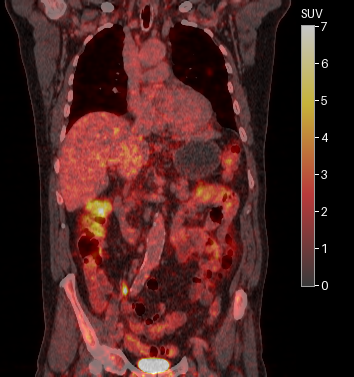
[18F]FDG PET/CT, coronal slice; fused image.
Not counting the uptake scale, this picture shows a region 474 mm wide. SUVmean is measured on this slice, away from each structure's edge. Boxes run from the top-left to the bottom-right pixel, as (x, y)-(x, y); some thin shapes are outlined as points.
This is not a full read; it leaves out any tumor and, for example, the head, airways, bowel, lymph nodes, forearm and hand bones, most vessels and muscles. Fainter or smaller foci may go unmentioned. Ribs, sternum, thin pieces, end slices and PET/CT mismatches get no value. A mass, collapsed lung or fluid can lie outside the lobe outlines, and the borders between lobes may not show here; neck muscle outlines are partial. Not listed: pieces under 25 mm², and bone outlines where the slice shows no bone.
The plane lies in the middle of the trunk.
| Structure | Location | Uptake |
|---|---|---|
| urinary bladder | (136, 360)-(169, 370) | peak above SUV 7, the top of the scale |
| liver | (59, 113)-(149, 211) and (201, 129)-(218, 138) and (176, 139)-(180, 142) | SUVmean 2.3 |
| right lower lobe | (67, 96)-(125, 130) | SUVmean 0.6 |
| right middle lobe | (73, 81)-(125, 98) | SUVmean 0.5 |
| left upper lobe | (169, 24)-(235, 128) | SUVmean 0.4 |
| right upper lobe | (73, 26)-(125, 85) | SUVmean 0.4 |
| pancreas | (175, 180)-(188, 200) and (124, 199)-(134, 211) | SUVmean 1.7 |
| stomach | (172, 139)-(220, 179) | SUVmean 0.5 |
| left thyroid lobe | (153, 0)-(156, 14) | - |
| myocardium | outline (183, 86) (194, 88) (203, 94) (208, 99) (213, 111) (211, 119) (205, 127) (189, 134) (171, 132) (165, 127) (165, 116) (173, 126) (189, 128) (200, 122) (204, 115) (203, 105) (199, 98) (187, 93) (178, 93) (179, 88) | SUVmean 1.3 |
| left atrium | (145, 88)-(177, 113) | SUVmean 1.8 |
| right atrium | (129, 94)-(159, 127) | SUVmean 1.7 |
| left ventricle | (167, 94)-(203, 127) | SUVmean 1.6 |
| aorta | (145, 214)-(164, 265) and (139, 41)-(164, 67) | SUVmean 1.6 |
| left iliac or femoral artery | (191, 338)-(208, 350) and (210, 369)-(213, 374) | - |
| right iliac or femoral artery | (130, 263)-(152, 295) and (118, 323)-(121, 329) | SUVmean 1.6 |
| left iliac or femoral vein | (193, 343)-(208, 376) | SUVmean 1.3 |
| right iliac or femoral vein | (115, 330)-(122, 342) | - |
| inferior vena cava | (132, 118)-(150, 138) | SUVmean 1.4 |
| portal and splenic vein | (107, 158)-(117, 164) and (169, 184)-(175, 192) | - |
| pulmonary artery | (140, 64)-(167, 82) | SUVmean 1.4 |
| right gluteus medius | (48, 293)-(66, 359) | SUVmean 0.8 |
| right gluteus minimus | (67, 302)-(78, 348) | SUVmean 0.8 |
| left iliopsoas | (212, 306)-(234, 367) | SUVmean 0.8 |
| right iliopsoas | (79, 300)-(116, 346) and (77, 373)-(84, 376) | SUVmean 1.0 |
| left hip bone | (157, 356)-(186, 376) and (234, 289)-(246, 318) | SUVmean 1.9 |
| right hip bone | outline (67, 274) (72, 274) (73, 276) (74, 295) (92, 328) (98, 344) (105, 345) (111, 349) (118, 349) (134, 368) (140, 369) (145, 373) (155, 373) (155, 376) (137, 376) (128, 368) (122, 374) (117, 374) (104, 368) (103, 364) (87, 350) (73, 306) (63, 287) (59, 286) (61, 279) (65, 278) | SUVmean 1.9 |
| left clavicle | (179, 2)-(190, 12) | - |
| right clavicle | (101, 2)-(112, 12) | - |
| right femur | (88, 360)-(101, 374) | - |
| right humerus | (41, 0)-(65, 18) | SUVmean 0.9 |
| right ribs | (98, 24)-(112, 31) and (84, 36)-(91, 44) and (73, 56)-(77, 65) and (69, 75)-(72, 85) and (68, 92)-(72, 100) and (64, 105)-(69, 115) and (60, 126)-(64, 140) and (55, 159)-(58, 172) and (57, 193)-(62, 203) and (61, 223)-(63, 226) | - |
| left ribs | (181, 21)-(196, 27) and (204, 30)-(211, 37) and (219, 45)-(225, 55) and (225, 64)-(231, 72) and (228, 83)-(231, 93) and (233, 101)-(238, 113) and (239, 128)-(246, 140) and (248, 171)-(253, 187) | - |
There is also increased uptake at (90, 221)-(102, 235) and (122, 285)-(127, 293) (brightest of these: peak above SUV 7, the top of the scale), outside the named organs. Uptake is also increased at (86, 201)-(110, 218) (peak above SUV 7, the top of the scale).